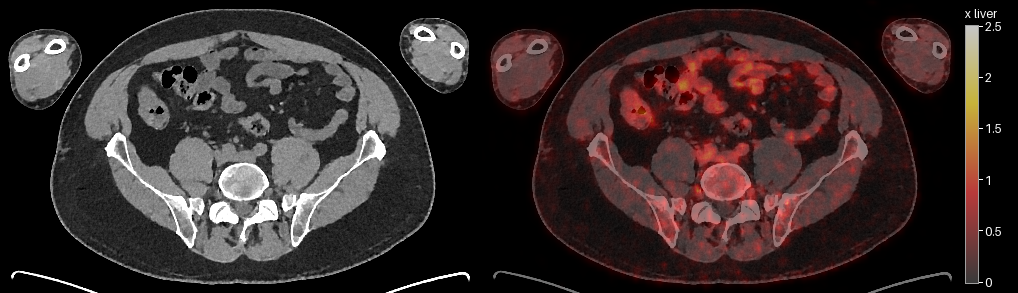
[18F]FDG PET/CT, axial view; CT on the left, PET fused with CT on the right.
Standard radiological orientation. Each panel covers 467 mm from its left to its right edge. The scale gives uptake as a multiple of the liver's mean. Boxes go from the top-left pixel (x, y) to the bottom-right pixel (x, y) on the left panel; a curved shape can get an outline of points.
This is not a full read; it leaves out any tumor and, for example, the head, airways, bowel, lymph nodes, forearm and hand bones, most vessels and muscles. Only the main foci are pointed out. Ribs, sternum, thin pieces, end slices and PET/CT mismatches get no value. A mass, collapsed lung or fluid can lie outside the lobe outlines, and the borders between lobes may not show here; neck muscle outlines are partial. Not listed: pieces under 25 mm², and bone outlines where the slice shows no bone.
The slice passes through the pelvis.
Structures:
- Left iliac artery: (254, 143) to (266, 156)
- Right iliac artery: (223, 143) to (236, 154)
- Left iliac vein: (230, 151) to (256, 162)
- Right common iliac vein: (214, 149) to (228, 163)
- Left deep back muscles: (250, 224) to (288, 259); mean uptake 0.3 times the liver's
- Right deep back muscles: (198, 223) to (237, 259); mean uptake 0.3 times the liver's
- Left gluteus medius: (312, 160) to (379, 227); mean uptake 0.3 times the liver's
- Right gluteus medius: outline (112, 160) (162, 201) (171, 215) (173, 227) (164, 227) (124, 196) (110, 173); mean uptake 0.2 times the liver's
- Left psoas: (270, 138) to (316, 186); mean uptake 0.1 times the liver's
- Left iliacus: outline (358, 138) (360, 146) (356, 159) (319, 190) (307, 190) (332, 161) (352, 150); mean uptake 0.2 times the liver's
- Right iliopsoas: (132, 140) to (211, 193); mean uptake 0.2 times the liver's
- Left ilium: outline (368, 130) (376, 131) (383, 140) (386, 156) (368, 159) (344, 176) (315, 206) (307, 225) (309, 231) (300, 244) (293, 247) (291, 222) (302, 192) (318, 194) (326, 191) (346, 173) (361, 155) (364, 134); mean uptake 0.5 times the liver's
- Right ilium: outline (116, 131) (125, 136) (129, 161) (138, 172) (165, 194) (181, 196) (186, 203) (195, 226) (191, 248) (176, 233) (175, 219) (167, 203) (151, 188) (145, 187) (118, 159) (104, 152) (102, 148); mean uptake 0.5 times the liver's
- Sacrum: (188, 197) to (204, 215) and (281, 194) to (295, 211) and (208, 203) to (224, 213) and (264, 200) to (277, 211); mean uptake 0.7 times the liver's
- Vertebra: (218, 163) to (269, 199) and (215, 208) to (237, 222) and (251, 208) to (273, 222); mean uptake 0.6 times the liver's